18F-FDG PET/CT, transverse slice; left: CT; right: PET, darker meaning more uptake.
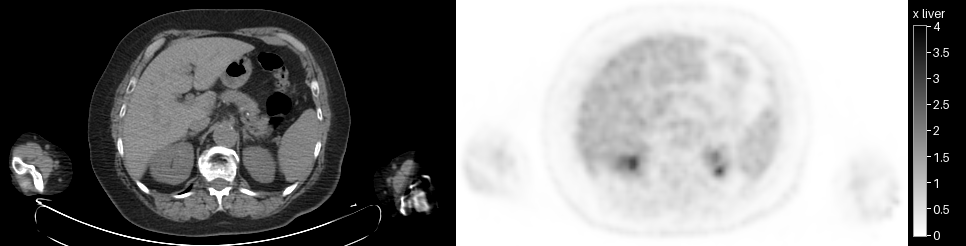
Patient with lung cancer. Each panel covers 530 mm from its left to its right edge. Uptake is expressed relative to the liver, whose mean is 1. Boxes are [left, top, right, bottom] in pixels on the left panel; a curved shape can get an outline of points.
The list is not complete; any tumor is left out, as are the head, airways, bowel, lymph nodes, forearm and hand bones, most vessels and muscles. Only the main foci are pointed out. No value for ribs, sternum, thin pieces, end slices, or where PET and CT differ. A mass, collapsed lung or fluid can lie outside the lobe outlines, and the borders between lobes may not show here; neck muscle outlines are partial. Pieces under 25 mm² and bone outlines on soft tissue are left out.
The slice passes through the abdomen.
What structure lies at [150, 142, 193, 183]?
Right kidney, mean uptake 1.6 times the liver's.
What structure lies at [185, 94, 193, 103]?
Portal and splenic vein.
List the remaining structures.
Pancreas: outline 226,91 241,92 254,101 256,116 258,119 265,118 265,127 249,125 247,110 240,109 232,102 224,102 221,95; mean uptake 0.8 times the liver's
Liver: [124, 37, 254, 177]; mean uptake on this slice 1.0 times the whole liver's mean
Spleen: [278, 109, 318, 181]; mean uptake 0.8 times the liver's
Right humerus: [13, 157, 42, 190]; mean uptake 0.2 times the liver's
Left kidney: [243, 147, 274, 182]; mean uptake 1.6 times the liver's
Stomach: [220, 55, 252, 87]; mean uptake 0.9 times the liver's
Right ribs: [127, 80, 134, 92] and [120, 105, 124, 116] and [118, 139, 122, 154] and [137, 181, 148, 193] and [174, 192, 191, 197]
Aorta: [212, 124, 237, 146]; mean uptake 0.8 times the liver's
Inferior vena cava: [189, 115, 209, 131]
Left deep back muscles: [224, 194, 276, 216]; mean uptake 0.4 times the liver's
Vertebrae (parts of two levels): [209, 149, 229, 154] and [200, 161, 235, 181] and [209, 187, 230, 209]
Left humerus: [400, 197, 408, 211]
Left ribs: [317, 109, 322, 119] and [315, 142, 320, 156] and [283, 183, 296, 195] and [239, 188, 256, 195]
Left adrenal gland: [243, 128, 252, 141]
Right deep back muscles: [158, 195, 215, 218]; mean uptake 0.5 times the liver's
Right adrenal gland: [185, 132, 197, 136]
On PET there is increased uptake at [259, 167, 266, 174], in or next to the left kidney (peak uptake 2.9 times the liver's mean). On PET there is increased uptake at [166, 156, 181, 169], in or next to the right kidney (peak uptake 2.9 times the liver's mean).